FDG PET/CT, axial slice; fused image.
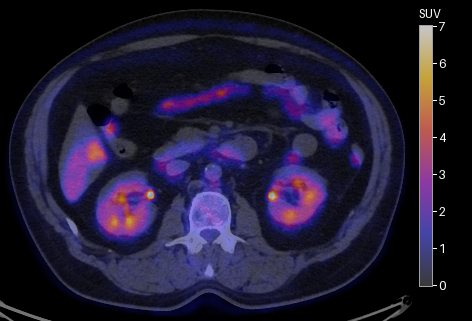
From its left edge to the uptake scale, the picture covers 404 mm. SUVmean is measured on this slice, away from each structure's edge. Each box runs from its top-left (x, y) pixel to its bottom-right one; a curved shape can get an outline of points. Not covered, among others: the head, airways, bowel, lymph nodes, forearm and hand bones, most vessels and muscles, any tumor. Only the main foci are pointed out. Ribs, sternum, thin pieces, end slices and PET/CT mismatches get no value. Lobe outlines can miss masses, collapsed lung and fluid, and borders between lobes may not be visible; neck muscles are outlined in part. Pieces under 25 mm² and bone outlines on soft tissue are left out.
The slice passes through the abdomen.
Left kidney, (268, 165) to (326, 223), SUVmean 3.0. Right kidney, (96, 170) to (156, 235), SUVmean 2.7. Liver (59, 105) to (105, 201): SUVmean 1.6 outside the focus. Pancreas, (173, 127) to (205, 155), SUVmean 0.7. Aorta (205, 164) to (221, 181): SUVmean 1.6. Inferior vena cava at (166, 161) to (189, 175). The left deep back muscles are at (218, 247) to (290, 288), SUVmean 0.5. Right deep back muscles (118, 248) to (203, 290): SUVmean 0.6. Left psoas, (235, 197) to (258, 235), SUVmean 0.4. Right psoas, (161, 199) to (182, 235), SUVmean 0.5. The vertebrae (parts of two levels) are at (167, 192) to (243, 253) and (206, 266) to (212, 275), SUVmean 1.6. Right rib: (67, 219) to (76, 235).
Increased uptake in or close to the left kidney lies at (268, 190) to (276, 200), (285, 211) to (294, 220) and (305, 191) to (314, 202); brightest of these: peak above SUV 7, the top of the scale. On PET there is increased uptake at (110, 217) to (117, 226), (116, 192) to (125, 203) and (125, 209) to (135, 228), in or next to the right kidney (brightest of these: peak SUV 5.6 in this picture).
Focal uptake in the liver, at (89, 145) to (101, 158): peak SUV 4.6 in this picture.